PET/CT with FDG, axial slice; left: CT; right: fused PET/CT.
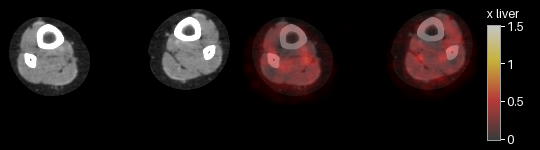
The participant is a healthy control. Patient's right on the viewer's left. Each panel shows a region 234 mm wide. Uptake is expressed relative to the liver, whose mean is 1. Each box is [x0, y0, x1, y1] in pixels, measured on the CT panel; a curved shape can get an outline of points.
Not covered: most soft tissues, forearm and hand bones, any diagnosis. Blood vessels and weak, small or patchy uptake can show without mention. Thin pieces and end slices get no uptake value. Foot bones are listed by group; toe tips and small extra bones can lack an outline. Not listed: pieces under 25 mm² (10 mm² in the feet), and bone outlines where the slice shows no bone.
Lower legs.
Outlined structures:
- Left fibula: [203, 45, 214, 59]
- Right fibula: [24, 53, 35, 67]
- Left tibia: [174, 17, 200, 41]; about 0.1 x liver
- Right tibia: [37, 24, 63, 49]; about 0.1 x liver